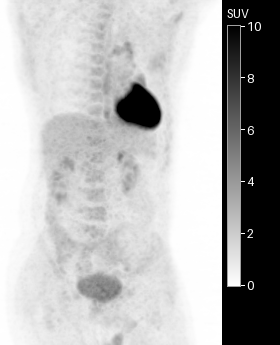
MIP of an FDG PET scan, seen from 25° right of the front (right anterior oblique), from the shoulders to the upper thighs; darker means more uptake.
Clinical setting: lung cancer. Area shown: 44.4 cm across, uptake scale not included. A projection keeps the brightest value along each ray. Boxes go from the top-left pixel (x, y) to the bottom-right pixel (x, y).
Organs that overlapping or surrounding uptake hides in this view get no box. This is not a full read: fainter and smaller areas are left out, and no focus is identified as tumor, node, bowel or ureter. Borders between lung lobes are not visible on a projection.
Heart (97, 68) to (163, 134): peak above SUV 10, the top of the scale. Liver, (40, 112) to (151, 191), projected value about SUV 2.4. Left kidney, (111, 145) to (145, 197), peak SUV 5.2 in this picture. Right kidney (44, 151) to (82, 212): peak SUV 4.1 in this picture. Urinary bladder (75, 272) to (124, 306): peak SUV 5.7 in this picture.
Focal uptake in the chest, near the midline, at (102, 104) to (111, 119): peak SUV 4.7 in this picture. There is a focus of increased uptake in the chest, left of the midline (peak SUV 4.3 in this picture), at (122, 41) to (133, 62). A focus of increased uptake lies in the chest, left of the midline, at (111, 49) to (121, 56); peak SUV 4.0 in this picture.